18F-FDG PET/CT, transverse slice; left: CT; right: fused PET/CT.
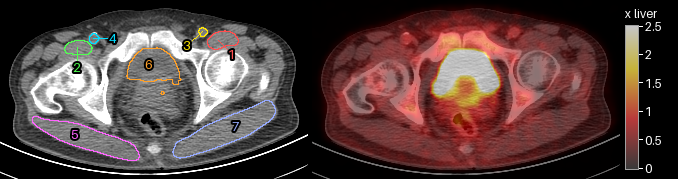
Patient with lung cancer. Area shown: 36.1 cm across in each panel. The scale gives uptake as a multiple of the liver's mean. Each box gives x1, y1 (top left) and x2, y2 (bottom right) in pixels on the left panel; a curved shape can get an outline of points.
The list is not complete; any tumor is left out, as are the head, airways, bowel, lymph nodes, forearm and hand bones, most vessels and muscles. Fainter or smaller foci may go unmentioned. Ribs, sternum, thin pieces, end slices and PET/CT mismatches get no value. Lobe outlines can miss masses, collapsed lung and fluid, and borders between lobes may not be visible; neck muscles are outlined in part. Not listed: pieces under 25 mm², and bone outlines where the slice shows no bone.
The slice passes through the pelvis.
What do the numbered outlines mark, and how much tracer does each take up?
1: left iliopsoas, mean uptake 0.4 times the liver's
2: right iliopsoas, mean uptake 0.5 times the liver's
3: left femoral artery
4: right femoral artery
5: right gluteus maximus, mean uptake 0.4 times the liver's
6: urinary bladder, peak above 2.5 times the liver's mean, the top of the scale
7: left gluteus maximus, mean uptake 0.4 times the liver's
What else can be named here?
Left femoral vein: x1=194 y1=32 x2=199 y2=39
Left hip bone: outline 162,31 171,32 179,42 192,49 207,50 208,56 200,67 201,75 230,94 198,122 195,122 195,118 201,104 201,94 196,69 191,61 176,57 165,44 151,44 151,36; mean uptake 0.8 times the liver's
Right acetabulum, ischium and pubic bone: outline 136,33 146,35 145,45 138,48 127,60 113,58 107,65 105,104 110,118 110,123 107,124 87,111 78,100 101,83 99,60 118,48 128,34; mean uptake 0.9 times the liver's
Coccyx or lowest sacrum: x1=148 y1=145 x2=159 y2=152
Left femur: x1=205 y1=50 x2=248 y2=92 and x1=261 y1=75 x2=267 y2=87; mean uptake 0.3 times the liver's
Right femur: x1=31 y1=59 x2=96 y2=112; mean uptake 0.4 times the liver's
Increased uptake in or close to the urinary bladder lies at x1=121 y1=49 x2=186 y2=95; peak above 2.5 times the liver's mean, the top of the scale.